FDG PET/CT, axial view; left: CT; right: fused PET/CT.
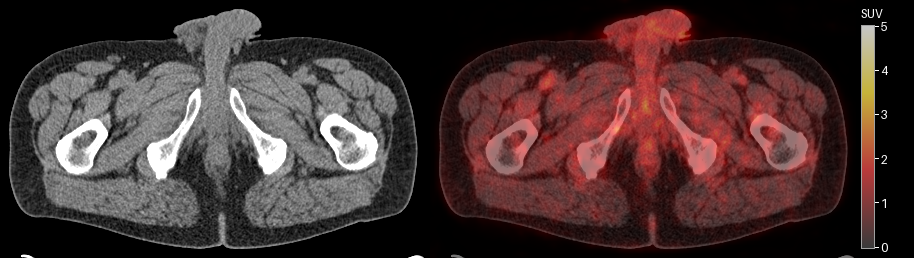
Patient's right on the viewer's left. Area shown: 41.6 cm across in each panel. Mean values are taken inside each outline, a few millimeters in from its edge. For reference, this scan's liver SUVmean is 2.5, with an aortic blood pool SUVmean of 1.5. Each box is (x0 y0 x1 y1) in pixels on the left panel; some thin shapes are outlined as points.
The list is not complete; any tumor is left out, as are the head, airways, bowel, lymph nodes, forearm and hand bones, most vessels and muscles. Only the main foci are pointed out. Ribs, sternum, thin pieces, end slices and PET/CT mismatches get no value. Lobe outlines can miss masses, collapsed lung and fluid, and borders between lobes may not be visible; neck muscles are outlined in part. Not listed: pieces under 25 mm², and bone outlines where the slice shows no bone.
Pelvic level.
Left gluteus maximus, (248 174 376 225), mean SUV 0.7. Right gluteus maximus (49 176 195 224): mean SUV 0.7. Left iliopsoas muscle (319 85 345 112): mean SUV 1.0. The right iliopsoas muscle is at (83 93 107 115), mean SUV 1.2. The left ischiopubic ramus and ischium are at outline 231,88 238,91 250,121 262,133 285,143 284,159 271,173 263,172 259,154 232,110 229,102, mean SUV 1.3. Right ischiopubic ramus and ischium, outline 196,89 199,89 201,99 198,112 179,143 175,162 167,169 164,178 157,178 149,164 148,146 176,132 185,119 189,97, mean SUV 1.1. Left femur, (321 114 377 169), mean SUV 0.8. Right femur (56 119 106 173): mean SUV 0.9.